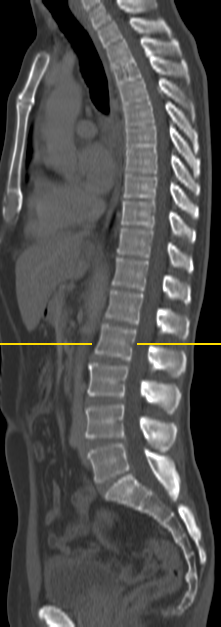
Sagittal CT along the spine; the yellow line, broken over the vertebra, marks the level of the next picture.
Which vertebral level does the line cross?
The line runs through the body of L2.
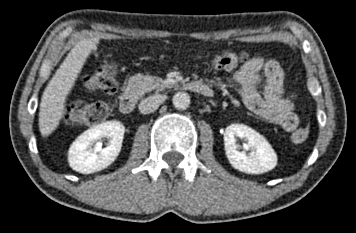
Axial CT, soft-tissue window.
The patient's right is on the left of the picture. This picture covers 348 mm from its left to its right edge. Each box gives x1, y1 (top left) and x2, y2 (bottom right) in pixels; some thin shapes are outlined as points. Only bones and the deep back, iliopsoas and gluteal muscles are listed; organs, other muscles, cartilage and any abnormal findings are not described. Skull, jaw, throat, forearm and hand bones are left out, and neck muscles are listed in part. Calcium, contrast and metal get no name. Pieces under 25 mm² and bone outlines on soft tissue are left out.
| Structure | Location |
|---|---|
| L2 vertebra | x1=132 y1=114 x2=210 y2=179 |
| left 10th rib | x1=317 y1=111 x2=325 y2=124 |
| left 11th rib | x1=309 y1=148 x2=317 y2=164 |
| left 12th rib | x1=269 y1=179 x2=282 y2=184 |
| right 10th rib | x1=29 y1=97 x2=37 y2=112 |
| right 11th rib | x1=29 y1=137 x2=36 y2=152 |
| right 12th rib | x1=66 y1=176 x2=76 y2=179 |
| left deep back muscles | x1=178 y1=173 x2=263 y2=212 |
| right deep back muscles | x1=78 y1=174 x2=166 y2=210 |
| left psoas | x1=198 y1=122 x2=213 y2=161 |
| right psoas | x1=132 y1=125 x2=146 y2=159 |